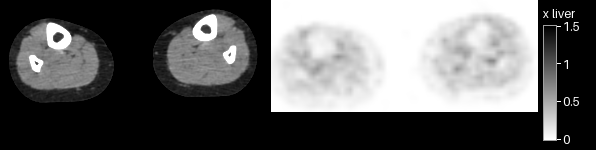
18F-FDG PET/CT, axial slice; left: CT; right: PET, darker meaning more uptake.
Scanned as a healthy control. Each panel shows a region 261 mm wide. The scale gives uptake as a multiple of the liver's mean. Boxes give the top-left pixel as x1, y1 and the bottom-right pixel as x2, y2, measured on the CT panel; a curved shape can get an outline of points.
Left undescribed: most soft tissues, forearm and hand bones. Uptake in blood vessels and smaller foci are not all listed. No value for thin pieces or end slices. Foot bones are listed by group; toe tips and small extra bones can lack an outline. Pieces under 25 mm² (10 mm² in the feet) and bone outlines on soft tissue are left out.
The slice passes through the lower legs.
Left fibula at x1=223 y1=46 x2=235 y2=63. Right fibula: x1=29 y1=55 x2=42 y2=71. Left tibia, x1=193 y1=14 x2=217 y2=41, mean uptake 0.1 times the liver's. Right tibia x1=46 y1=23 x2=70 y2=49: mean uptake 0.2 times the liver's.